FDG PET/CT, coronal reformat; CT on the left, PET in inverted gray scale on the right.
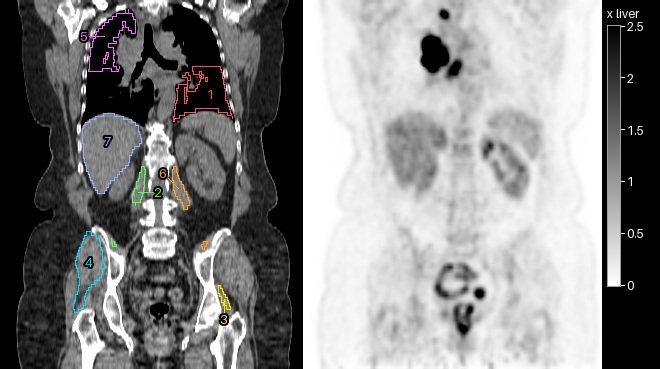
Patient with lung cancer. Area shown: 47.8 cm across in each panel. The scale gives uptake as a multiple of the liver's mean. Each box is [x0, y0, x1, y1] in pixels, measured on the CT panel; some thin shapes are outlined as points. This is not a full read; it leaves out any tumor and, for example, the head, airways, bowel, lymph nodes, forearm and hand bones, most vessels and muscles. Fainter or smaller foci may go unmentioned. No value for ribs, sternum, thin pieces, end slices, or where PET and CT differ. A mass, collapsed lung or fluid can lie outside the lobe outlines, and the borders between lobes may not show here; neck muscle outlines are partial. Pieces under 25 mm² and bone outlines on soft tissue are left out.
The plane lies in the back part of the trunk.
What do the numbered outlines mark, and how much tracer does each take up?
1: lower lobe of the left lung, about 0.3 x liver
2: right psoas and iliacus, about 0.4 x liver
3: left gluteus minimus
4: right gluteus medius, about 0.4 x liver
5: upper lobe of the right lung, about 0.3 x liver
6: left iliopsoas muscle, about 0.3 x liver
7: liver, here 1.1 times the whole liver's mean
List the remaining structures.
Left kidney: [175, 134, 225, 199]; about 1.1 x liver
Right kidney: [109, 166, 134, 199]; about 1.1 x liver
Lower lobe of the right lung: [82, 69, 152, 124]; about 0.3 x liver
Upper lobe of the left lung: [163, 6, 220, 71]; about 0.2 x liver
Spleen: [182, 109, 235, 165]; about 0.8 x liver
Aorta: [157, 88, 176, 121] and [159, 31, 174, 46]; about 0.7 x liver
Pulmonary artery: [164, 50, 184, 62]; about 0.6 x liver
Right gluteus maximus: [66, 272, 75, 293]
Left gluteus medius: [215, 238, 252, 312]; about 0.3 x liver
Left iliac bone and acetabulum: [195, 228, 230, 330]; about 0.6 x liver
Left ischiopubic ramus and ischium: [182, 335, 188, 349]
Right iliac bone, acetabulum and ischium: outline 95,225 105,231 110,249 122,256 123,271 121,277 118,278 115,293 121,310 121,324 124,328 124,334 132,341 132,349 128,349 122,335 117,334 117,331 110,327 108,319 103,312 104,297 108,287 108,256 103,241 96,234 93,234 92,228; about 0.8 x liver
Sacrum: [144, 247, 173, 259]
Left clavicle: [196, 0, 202, 5]
Right clavicle: [94, 0, 106, 8]
Left femur: [211, 310, 245, 368]; about 0.5 x liver
Right femur: [73, 310, 103, 368]; about 0.5 x liver
Left humerus: [224, 0, 250, 18]; about 0.4 x liver
Right humerus: [58, 0, 74, 24]; about 0.6 x liver
Left scapula: [223, 9, 238, 24] and [209, 0, 214, 8]
Right scapula: [66, 9, 94, 43] and [70, 0, 74, 2]; about 0.7 x liver
Vertebrae (parts of 9 levels): [146, 0, 159, 2] and [145, 0, 159, 12] and [149, 125, 168, 140] and [146, 141, 170, 158] and [146, 159, 171, 177] and [149, 181, 151, 190] and [166, 181, 168, 190] and [163, 197, 176, 209] and [143, 200, 153, 209] and [140, 213, 153, 224] and [163, 213, 175, 224] and [143, 231, 175, 249]; about 0.8 x liver
Right ribs: [116, 6, 124, 12] and [99, 19, 105, 24] and [90, 31, 94, 37] and [86, 44, 88, 49] and [84, 56, 88, 62] and [82, 69, 85, 77] and [81, 84, 85, 93] and [81, 103, 84, 115] and [77, 125, 80, 133] and [78, 141, 80, 152] and [78, 163, 82, 174]
Left ribs: [182, 3, 191, 8] and [200, 16, 208, 21] and [213, 28, 217, 33] and [217, 41, 220, 46] and [221, 53, 223, 62] and [223, 69, 227, 77] and [226, 84, 230, 93] and [229, 100, 234, 112] and [235, 122, 239, 130] and [237, 141, 240, 149] and [237, 163, 242, 174]
Increased uptake in or close to the left kidney lies at [185, 144, 188, 146]; up to 2.3 x liver.
Increased uptake in the chest, right of the midline, next to the upper lobe of the right lung covers [117, 34, 159, 77] (peak above the display maximum of 2.5 x liver). Focal uptake in the lower neck or upper chest, right of the midline, next to the upper lobe of the right lung, at [136, 9, 146, 21]: peak above the display maximum of 2.5 x liver.
There is increased uptake outside the named organs at [172, 288, 180, 296] and [133, 285, 143, 296] (highest among them: peak above the display maximum of 2.5 x liver). Uptake is also increased at [152, 306, 165, 334] and [163, 306, 169, 318] (highest among them: peak above the display maximum of 2.5 x liver).